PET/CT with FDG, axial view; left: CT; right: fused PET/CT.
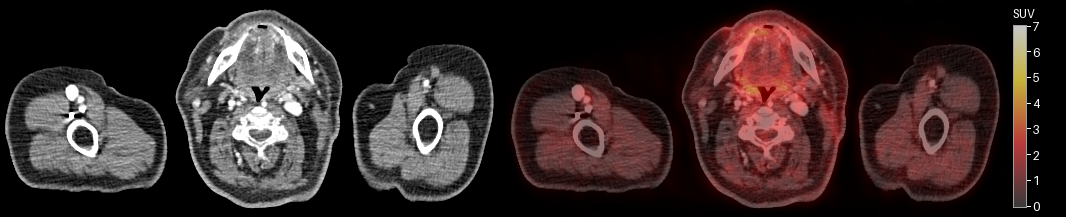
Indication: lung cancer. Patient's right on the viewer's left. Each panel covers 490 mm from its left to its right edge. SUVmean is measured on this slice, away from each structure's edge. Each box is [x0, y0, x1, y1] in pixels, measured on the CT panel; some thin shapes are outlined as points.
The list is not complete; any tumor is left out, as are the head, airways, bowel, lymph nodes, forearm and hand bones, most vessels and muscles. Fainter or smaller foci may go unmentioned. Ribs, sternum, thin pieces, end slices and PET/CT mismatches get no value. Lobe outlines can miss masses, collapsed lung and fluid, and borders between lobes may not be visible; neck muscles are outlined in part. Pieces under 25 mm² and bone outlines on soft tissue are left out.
Level of the upper cervical spine.
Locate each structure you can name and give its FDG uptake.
The left humerus is at [413, 108, 442, 154], SUVmean 0.5. Right humerus [67, 120, 98, 157]: SUVmean 0.6. The cervical vertebrae (parts of two levels) are at [253, 108, 264, 111] and [232, 114, 287, 159], SUVmean 1.7.